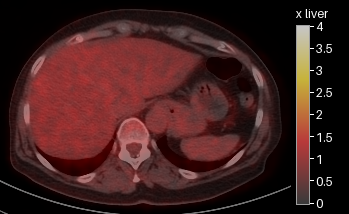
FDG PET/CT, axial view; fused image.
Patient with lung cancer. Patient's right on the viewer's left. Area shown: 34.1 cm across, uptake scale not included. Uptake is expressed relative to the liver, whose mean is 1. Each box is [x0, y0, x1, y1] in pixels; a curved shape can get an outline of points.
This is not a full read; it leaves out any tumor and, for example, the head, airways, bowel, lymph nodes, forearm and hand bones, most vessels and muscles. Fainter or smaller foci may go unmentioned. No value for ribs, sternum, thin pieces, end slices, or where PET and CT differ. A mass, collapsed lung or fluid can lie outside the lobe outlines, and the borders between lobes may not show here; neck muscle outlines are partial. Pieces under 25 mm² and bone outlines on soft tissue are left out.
Level of the lung bases and upper abdomen.
The liver is at [30, 38, 200, 159], mean uptake on this slice 1.0 times the whole liver's mean. Left lower lobe at outline 161,138 164,138 165,146 176,156 183,158 187,164 203,162 210,169 214,162 225,161 215,168 208,170 197,171 182,168 169,160 161,151 157,145 157,142. Right lower lobe at [46, 159, 81, 175]. Spleen [180, 134, 238, 160]: mean uptake 0.8 times the liver's. The stomach is at [157, 79, 228, 137], mean uptake 0.6 times the liver's. Aorta [146, 108, 167, 132]: mean uptake 0.8 times the liver's. Inferior vena cava at [111, 105, 126, 116]. The left deep back muscles are at [140, 161, 178, 185], mean uptake 0.4 times the liver's. The right deep back muscles are at [94, 164, 131, 190], mean uptake 0.5 times the liver's. The vertebrae (parts of three levels) are at [118, 118, 148, 154] and [119, 153, 149, 168] and [133, 176, 138, 181]. Right ribs at [68, 35, 81, 44] and [31, 56, 43, 75] and [24, 104, 28, 124] and [37, 154, 55, 171] and [78, 173, 95, 182]. Left ribs at [219, 42, 233, 52] and [252, 69, 262, 87] and [255, 109, 262, 127] and [151, 140, 156, 149] and [224, 150, 243, 168] and [179, 170, 196, 178].